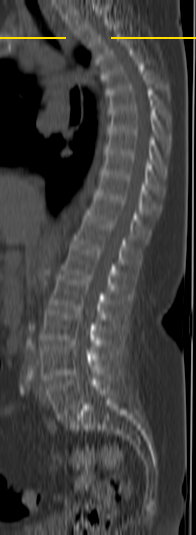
Sagittal CT along the spine; the yellow line, broken over the vertebra, marks the level of the next picture.
The line crosses the T2 vertebral body.
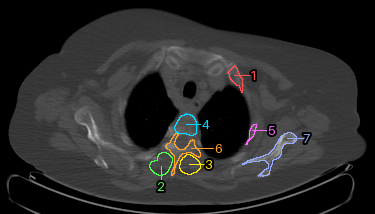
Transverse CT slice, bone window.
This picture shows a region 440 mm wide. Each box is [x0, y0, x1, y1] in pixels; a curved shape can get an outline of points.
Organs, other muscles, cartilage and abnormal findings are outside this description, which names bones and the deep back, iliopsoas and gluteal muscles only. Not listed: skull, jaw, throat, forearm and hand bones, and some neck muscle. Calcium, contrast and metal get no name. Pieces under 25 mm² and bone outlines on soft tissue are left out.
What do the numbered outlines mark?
1: left 1st rib
2: right deep back muscles
3: left deep back muscles
4: T2 vertebra
5: left 2nd rib
6: T3 vertebra
7: left scapula
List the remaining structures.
Left 3rd rib: [224, 153, 243, 163]
Right 2nd rib: [119, 101, 124, 114]
Right 3rd rib: [121, 134, 131, 145] and [167, 127, 171, 135]
Right 4th rib: [135, 149, 159, 160]
Sternum: [169, 46, 191, 59] and [199, 52, 219, 65]
Left clavicle: [207, 62, 223, 75]
Right clavicle: [165, 55, 181, 68]
Right scapula: outline 83,107 91,111 103,137 129,153 132,158 131,167 115,150 103,145 102,157 106,166 95,161 98,147 88,139 87,128 74,118 75,113